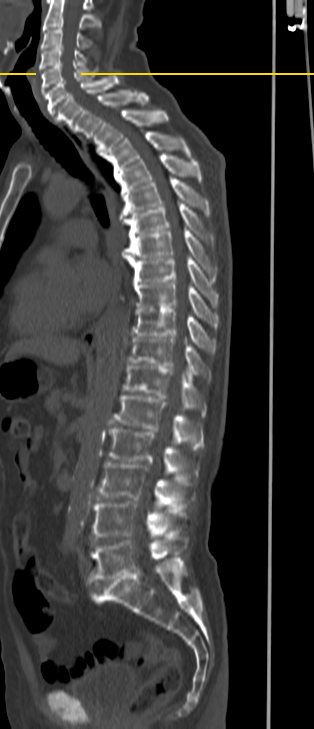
The yellow line on this side view shows where the following axial slice lies.
The slice is at C5.
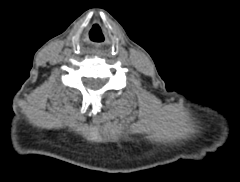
Axial CT, soft-tissue window.
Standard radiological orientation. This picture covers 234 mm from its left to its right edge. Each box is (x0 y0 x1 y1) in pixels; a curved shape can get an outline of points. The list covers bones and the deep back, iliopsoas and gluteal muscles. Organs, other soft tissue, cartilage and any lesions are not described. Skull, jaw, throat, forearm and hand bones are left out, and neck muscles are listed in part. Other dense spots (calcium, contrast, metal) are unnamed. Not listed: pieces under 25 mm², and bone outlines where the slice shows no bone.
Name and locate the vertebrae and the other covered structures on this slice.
The C5 vertebra is at (62 58 127 113). Part of C6 at (115 74 125 79) and (89 89 102 93). Left deep back muscles (part) at (108 118 113 125).